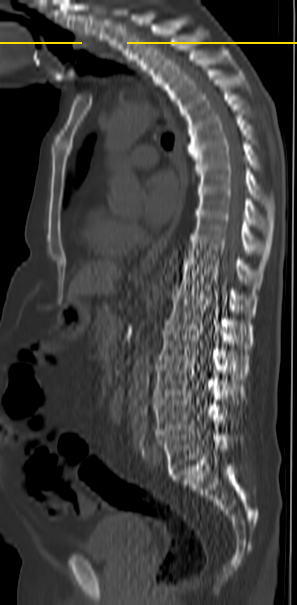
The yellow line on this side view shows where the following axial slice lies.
The line crosses the C7 vertebral body.
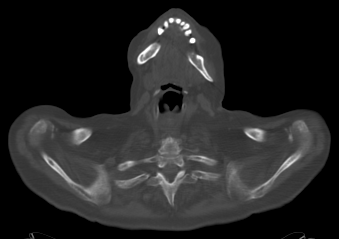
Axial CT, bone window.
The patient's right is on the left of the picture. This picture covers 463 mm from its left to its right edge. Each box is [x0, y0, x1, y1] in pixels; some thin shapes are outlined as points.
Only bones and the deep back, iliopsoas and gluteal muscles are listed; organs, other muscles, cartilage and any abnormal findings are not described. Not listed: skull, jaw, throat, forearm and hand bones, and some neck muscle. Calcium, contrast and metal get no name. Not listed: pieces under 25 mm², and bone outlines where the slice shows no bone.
Anatomy:
- Part of C6: [165, 137, 174, 141]
- C7 vertebra: [158, 140, 182, 156]
- Part of T1: [158, 156, 184, 167]
- Part of T2: outline 181,171 192,175 196,180 181,183 178,186 173,195 173,205 169,203 159,185 146,184 146,181 157,173 171,183
- Left 1st rib: [184, 154, 216, 165]
- Left 2nd rib: [191, 170, 219, 179]
- Right 1st rib: outline 156,155 157,159 153,162 136,163 122,170 118,168 118,166 124,162 148,159
- Right 2nd rib: [116, 173, 149, 187]
- Left clavicle: [246, 129, 268, 141]
- Right clavicle: [67, 129, 89, 144]
- Left scapula: outline 297,121 302,121 311,134 309,149 283,170 262,195 249,197 246,192 269,179 298,148 299,144 296,140 291,142 289,140 290,129 and [228, 173, 243, 189]
- Right scapula: outline 42,151 51,157 73,181 84,187 90,187 95,182 93,178 99,173 109,184 108,192 99,196 95,201 84,198 46,162 41,154 and [29, 119, 53, 144]
- Left deep back muscles: [176, 184, 198, 209]
- Right deep back muscles: [143, 187, 166, 212]